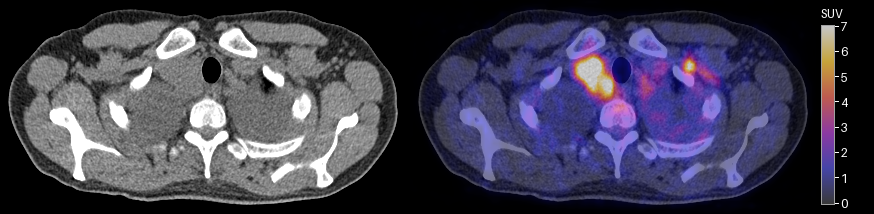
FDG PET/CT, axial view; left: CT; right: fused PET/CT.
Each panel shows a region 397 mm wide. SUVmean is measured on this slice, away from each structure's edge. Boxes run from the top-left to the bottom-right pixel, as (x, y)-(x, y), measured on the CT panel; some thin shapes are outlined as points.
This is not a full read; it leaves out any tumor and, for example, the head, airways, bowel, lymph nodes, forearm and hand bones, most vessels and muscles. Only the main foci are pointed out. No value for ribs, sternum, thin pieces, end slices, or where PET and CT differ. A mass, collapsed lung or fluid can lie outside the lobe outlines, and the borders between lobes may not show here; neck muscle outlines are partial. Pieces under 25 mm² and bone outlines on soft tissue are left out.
The slice passes through the thoracic inlet.
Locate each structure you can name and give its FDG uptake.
The left deep back muscles are at (213, 148)-(240, 176), SUVmean about 0.8. Right deep back muscles (169, 145)-(201, 174): SUVmean about 0.9. The left clavicle is at (220, 29)-(258, 57), SUVmean about 1.4. Right clavicle, (154, 28)-(193, 59), SUVmean about 1.5. Left scapula outline (352, 114) (357, 117) (356, 123) (341, 131) (326, 163) (326, 170) (332, 178) (327, 185) (319, 186) (315, 171) (304, 165) (273, 179) (273, 173) (285, 160) (297, 164) (323, 155) (331, 146) (339, 120): SUVmean about 0.9. Right scapula outline (57, 106) (68, 107) (92, 140) (114, 151) (86, 150) (81, 157) (83, 179) (73, 174) (69, 131) (50, 118) (50, 111): SUVmean about 1.1. Vertebrae (parts of two levels), (190, 100)-(225, 127) and (217, 133)-(227, 136) and outline (185, 134) (196, 134) (205, 142) (216, 136) (227, 136) (210, 154) (207, 178) (202, 154) (195, 144) (185, 138) and (228, 143)-(245, 158), SUVmean about 2.3. Right ribs at (130, 68)-(151, 88) and (110, 103)-(127, 127). Left ribs: (264, 68)-(283, 85) and (293, 95)-(309, 119) and (238, 138)-(301, 156).
Focal uptake in the lower neck, right of the midline, next to the right clavicle and the spine, at (163, 53)-(211, 102): peak over SUV 7, where the scale ends. Focal uptake in the lower neck, left of the midline, next to a left rib, at (272, 55)-(308, 81): peak over SUV 7, where the scale ends. Focal uptake in the lower neck, left of the midline, at (231, 75)-(242, 98): peak SUV 3.7 in this picture.